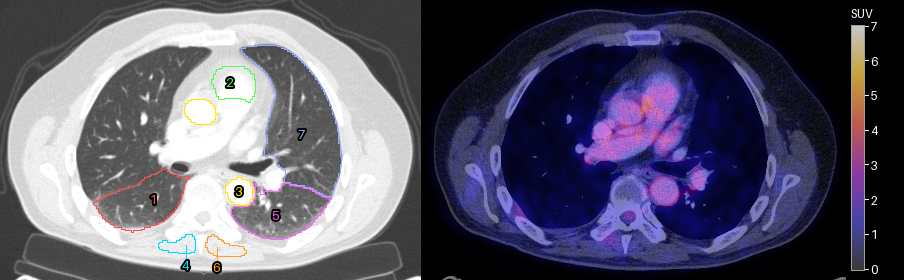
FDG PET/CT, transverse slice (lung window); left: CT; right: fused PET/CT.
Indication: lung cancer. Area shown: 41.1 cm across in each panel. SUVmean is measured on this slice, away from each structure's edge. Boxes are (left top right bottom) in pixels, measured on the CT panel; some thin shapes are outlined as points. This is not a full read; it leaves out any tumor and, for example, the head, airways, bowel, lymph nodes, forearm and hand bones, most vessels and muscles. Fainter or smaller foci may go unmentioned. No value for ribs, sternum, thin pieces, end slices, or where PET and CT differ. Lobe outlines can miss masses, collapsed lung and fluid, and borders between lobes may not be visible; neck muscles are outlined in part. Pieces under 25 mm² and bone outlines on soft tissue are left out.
Thoracic level.
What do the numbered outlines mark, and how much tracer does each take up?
1: right lower lobe, SUVmean about 0.8
2: right ventricular outflow tract at its junction with the pulmonary artery, SUVmean about 1.8
3: aorta, SUVmean about 2.4
4: right deep back muscles, SUVmean about 1.5
5: left lower lobe, SUVmean about 0.9
6: left deep back muscles, SUVmean about 0.9
7: left upper lobe, SUVmean about 0.6
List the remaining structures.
Right upper lobe: (76 46 210 201); SUVmean about 0.5
Pulmonary artery: outline 225,99 240,99 249,104 220,147 194,159 168,158 165,155 164,149 171,143 217,125 221,121 219,100 and (268 171 281 187); SUVmean about 2.7
Left scapula: outline 364,174 373,176 374,180 357,194 351,204 346,223 338,229 346,217 347,208 357,188 358,179
Right scapula: outline 44,164 51,165 57,174 62,205 71,216 72,221 64,216 60,208 57,185 40,169
Sternum: (200 30 234 45)
Vertebrae (parts of two levels): outline 191,203 214,206 217,218 229,228 234,241 225,241 214,227 204,229 211,219 206,208 194,214 201,229 191,227 177,239 168,238 171,228 187,218 and (198 234 206 250); SUVmean about 1.4
Right ribs: outline 108,71 110,73 106,81 93,99 86,115 81,118 82,108 88,94 96,82 and (65 146 75 175) and (73 188 86 212) and (166 206 186 234) and outline 94,217 112,226 117,231 118,238 126,242 119,244 102,235 91,221
Left ribs: outline 310,65 317,69 332,89 340,106 343,124 339,124 336,119 335,111 324,86 and (341 157 349 187) and (325 197 341 221) and (219 204 240 238) and outline 316,226 320,226 317,235 304,244 287,252 276,249 284,248 291,237